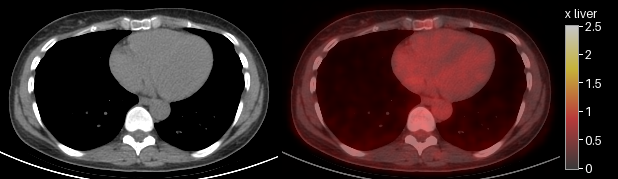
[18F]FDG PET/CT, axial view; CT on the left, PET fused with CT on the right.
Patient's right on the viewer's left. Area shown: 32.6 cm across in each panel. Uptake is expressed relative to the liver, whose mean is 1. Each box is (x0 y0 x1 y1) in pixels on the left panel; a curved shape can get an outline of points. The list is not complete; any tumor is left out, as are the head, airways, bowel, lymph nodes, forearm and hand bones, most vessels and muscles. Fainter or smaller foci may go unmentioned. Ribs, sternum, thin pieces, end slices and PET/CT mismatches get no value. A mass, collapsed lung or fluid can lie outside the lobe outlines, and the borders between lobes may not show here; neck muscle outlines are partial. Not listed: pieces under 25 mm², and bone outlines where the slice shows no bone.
The slice passes through the chest.
Outlined structures:
- Left lower lobe: (155 82 243 150); mean uptake 0.3 times the liver's
- Right lower lobe: (34 61 136 150); mean uptake 0.3 times the liver's
- Right middle lobe: (41 30 129 78); mean uptake 0.2 times the liver's
- Left upper lobe: (190 29 243 92); mean uptake 0.2 times the liver's
- Myocardium: outline 189,37 198,37 208,43 213,54 212,69 204,84 191,95 181,99 168,98 163,92 183,92 202,77 208,62 206,49 198,42 189,42 158,65 153,73 150,67 162,53
- Left atrium: (145 77 162 90)
- Right atrium: (109 46 148 89); mean uptake 0.7 times the liver's
- Left ventricle: (154 43 207 92); mean uptake 0.7 times the liver's
- Right ventricle: (131 29 189 66); mean uptake 0.7 times the liver's
- Aorta: (149 99 170 120); mean uptake 0.8 times the liver's
- Inferior vena cava: (131 84 140 91)
- Left deep back muscles: (142 147 179 163); mean uptake 0.5 times the liver's
- Right deep back muscles: (101 146 134 162); mean uptake 0.4 times the liver's
- Sternum: (129 19 152 29)
- Vertebrae (parts of two levels): (125 107 152 131) and (125 136 132 139) and (144 137 152 141) and (123 138 153 153)
- Right ribs: (77 27 94 34) and (42 39 54 51) and (31 57 38 69) and (29 78 33 93) and (33 103 42 126) and (59 145 83 156)
- Left ribs: (188 23 197 27) and (225 33 238 45) and (240 54 247 67) and (244 74 249 89) and (233 103 242 124) and (192 142 219 156)